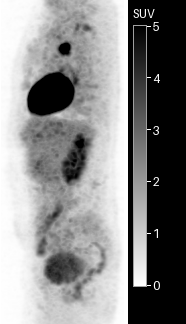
FDG PET maximum intensity projection (MIP), seen from the left side, shoulders to thighs, in inverted gray scale.
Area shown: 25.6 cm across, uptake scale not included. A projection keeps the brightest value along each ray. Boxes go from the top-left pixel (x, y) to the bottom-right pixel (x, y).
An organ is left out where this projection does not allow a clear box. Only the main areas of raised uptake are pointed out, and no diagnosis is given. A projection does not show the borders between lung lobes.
Visible uptake, head to foot:
Heart: (26, 64) to (80, 119); peak above the display maximum of SUV 5
Bladder: (44, 252) to (84, 286); SUV up to 4.5 here
Kidney region: (51, 129) to (93, 192); peak above the display maximum of SUV 5
There is a focus of increased uptake at the level of the chest (peak above the display maximum of SUV 5), at (57, 40) to (71, 57). There is a focus of increased uptake at the level of the chest (SUV up to 3.7 here), at (82, 24) to (90, 31). A focus of increased uptake lies at the level of the chest, at (74, 22) to (80, 32); SUV up to 3.4 here.